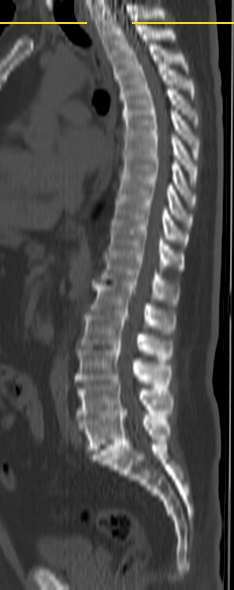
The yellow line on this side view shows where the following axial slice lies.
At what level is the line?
Level: T1.
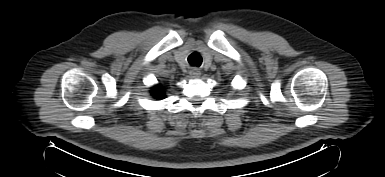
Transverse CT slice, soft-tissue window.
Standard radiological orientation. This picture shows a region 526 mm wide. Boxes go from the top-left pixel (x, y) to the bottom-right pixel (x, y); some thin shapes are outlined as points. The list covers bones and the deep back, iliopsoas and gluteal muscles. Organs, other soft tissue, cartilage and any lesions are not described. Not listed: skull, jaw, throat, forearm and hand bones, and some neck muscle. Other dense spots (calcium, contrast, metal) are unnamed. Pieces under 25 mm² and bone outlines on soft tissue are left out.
[{"structure": "T1 vertebra", "location": "(183, 80) to (210, 96) and (185, 104) to (210, 113)"}, {"structure": "part of T2", "location": "(168, 99) to (189, 112) and (203, 99) to (225, 113)"}, {"structure": "left 1st rib", "location": "(230, 76) to (245, 89) and (208, 80) to (216, 86)"}, {"structure": "left 2nd rib", "location": "(222, 100) to (244, 107)"}, {"structure": "right 1st rib", "location": "(144, 75) to (157, 86) and (177, 81) to (183, 86)"}, {"structure": "right 2nd rib", "location": "(141, 96) to (177, 109)"}, {"structure": "left clavicle", "location": "(209, 30) to (240, 61) and (259, 93) to (273, 105)"}, {"structure": "right clavicle", "location": "outline (171, 32) (175, 32) (181, 42) (145, 62) (148, 52) and (111, 91) to (130, 107)"}, {"structure": "left humerus", "location": "(290, 68) to (326, 110)"}, {"structure": "right humerus", "location": "(62, 69) to (97, 110)"}, {"structure": "left scapula", "location": "(270, 81) to (293, 107) and (296, 113) to (316, 126)"}, {"structure": "right scapula", "location": "(72, 113) to (93, 127) and (102, 74) to (116, 100)"}, {"structure": "left deep back muscles", "location": "(201, 112) to (222, 132)"}, {"structure": "right deep back muscles", "location": "(169, 112) to (191, 131)"}]